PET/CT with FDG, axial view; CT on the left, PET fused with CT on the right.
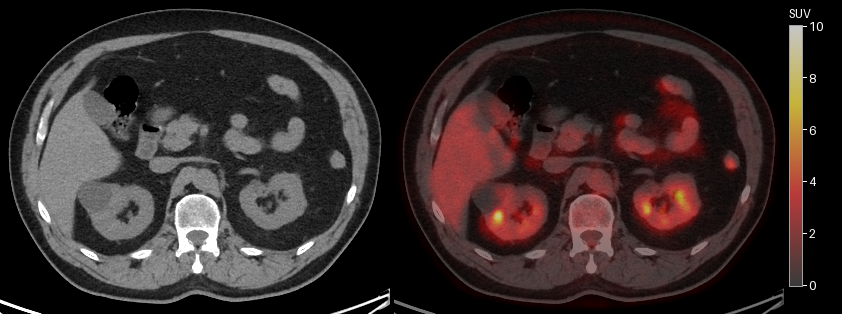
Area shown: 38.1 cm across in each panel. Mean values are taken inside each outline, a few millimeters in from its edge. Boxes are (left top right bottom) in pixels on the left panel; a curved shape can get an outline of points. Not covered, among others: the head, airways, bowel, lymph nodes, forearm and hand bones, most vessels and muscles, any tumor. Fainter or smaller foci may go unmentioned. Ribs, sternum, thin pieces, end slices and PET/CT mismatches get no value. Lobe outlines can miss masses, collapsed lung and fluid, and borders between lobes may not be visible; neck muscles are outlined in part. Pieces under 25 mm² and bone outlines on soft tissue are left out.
Abdomen.
The gallbladder is at (83 91 111 124), SUVmean about 1.3. Left kidney, (238 173 306 229), SUVmean about 3.1. The right kidney is at (86 183 154 239), SUVmean about 2.8. Liver (38 82 120 238): SUVmean about 2.3. Pancreas, (163 114 192 150), SUVmean about 1.6. Stomach at (161 108 171 115). Aorta (192 168 212 189): SUVmean about 1.9. Inferior vena cava (149 156 177 172): SUVmean about 1.2. Left deep back muscles, (206 248 286 285), SUVmean about 0.5. Right deep back muscles (103 252 189 286): SUVmean about 0.6. The right psoas is at (165 224 170 230). Vertebrae (parts of two levels), (175 194 219 256) and (184 244 192 251) and (202 245 211 250) and (192 257 201 272), SUVmean about 1.7. The right ribs are at (37 131 43 142) and (38 202 49 222) and (81 249 97 259) and (132 250 150 258). Left ribs: (347 186 355 202) and (297 242 312 253) and (242 248 260 254).
Increased uptake in or close to the left kidney lies at (247 201 256 215), (268 218 273 224) and (278 188 296 212); highest among them: peak SUV 7.6 in this picture. Increased uptake in or close to the right kidney lies at (97 209 109 227); peak SUV 9.1 in this picture.